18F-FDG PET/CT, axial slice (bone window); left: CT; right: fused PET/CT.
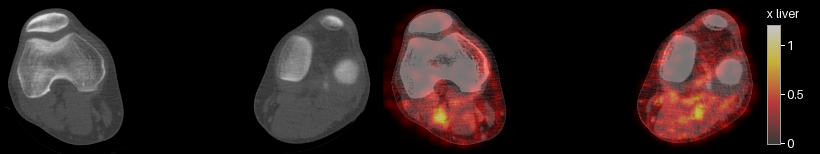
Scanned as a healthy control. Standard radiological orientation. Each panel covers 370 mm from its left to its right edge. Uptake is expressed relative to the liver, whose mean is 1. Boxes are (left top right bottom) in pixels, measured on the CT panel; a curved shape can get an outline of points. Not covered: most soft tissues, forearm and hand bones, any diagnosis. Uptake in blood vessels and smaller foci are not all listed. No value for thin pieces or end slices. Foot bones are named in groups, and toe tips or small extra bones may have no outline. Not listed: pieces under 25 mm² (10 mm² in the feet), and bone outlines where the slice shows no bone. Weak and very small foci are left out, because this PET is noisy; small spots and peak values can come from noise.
Knee region.
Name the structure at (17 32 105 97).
Right femur, mean uptake 0.1 times the liver's.
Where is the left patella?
At (320 14 344 28).
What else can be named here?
Left femur: (277 35 312 83) and (330 57 358 87); mean uptake 0.1 times the liver's
Right patella: (26 12 68 33); mean uptake 0.1 times the liver's
Left tibia: (322 78 336 94)